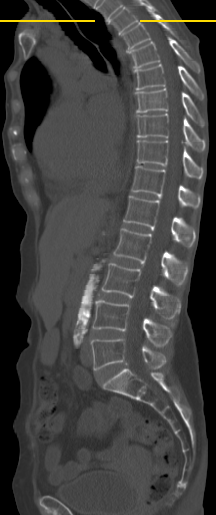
The yellow line on this side view shows where the following axial slice lies.
The slice is at T5.
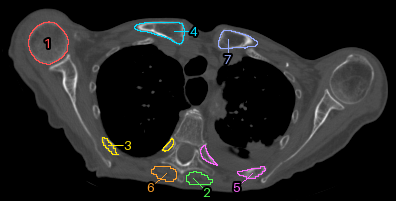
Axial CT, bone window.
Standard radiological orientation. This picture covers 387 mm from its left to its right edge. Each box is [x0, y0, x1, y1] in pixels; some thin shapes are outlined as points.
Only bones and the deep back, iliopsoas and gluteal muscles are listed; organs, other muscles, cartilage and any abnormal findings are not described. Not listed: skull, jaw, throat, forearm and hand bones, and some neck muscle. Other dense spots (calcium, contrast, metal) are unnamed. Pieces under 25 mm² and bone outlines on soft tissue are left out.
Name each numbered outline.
1: right humerus
2: left deep back muscles
3: right 6th rib
4: right clavicle
5: left 6th rib
6: right deep back muscles
7: left clavicle
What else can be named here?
Part of T4: [188, 109, 199, 114]
T5 vertebra: [174, 112, 202, 145] and [177, 177, 182, 182]
Part of T6: outline 176,145 179,145 176,157 180,163 187,163 193,157 194,149 198,149 199,159 213,169 213,174 198,168 180,173 172,165 160,162 173,153
Left 1st rib: [246, 49, 267, 61]
Left 2nd rib: [283, 71, 295, 81]
Left 3rd rib: [296, 89, 301, 97]
Left 4th rib: [293, 109, 298, 122]
Left 5th rib: [280, 135, 288, 148]
Right 1st rib: [132, 37, 153, 44]
Right 2nd rib: [106, 46, 119, 56]
Right 3rd rib: [92, 65, 98, 71]
Right 4th rib: [89, 82, 95, 91]
Right 5th rib: [92, 105, 99, 117]
Left humerus: [329, 54, 373, 104]
Left scapula: outline 327,88 344,107 332,109 326,121 302,148 263,182 262,176 293,154 309,136 315,106
Right scapula: outline 67,52 78,69 75,91 78,112 95,139 97,149 110,165 95,150 92,137 84,129 62,88 62,74 49,69